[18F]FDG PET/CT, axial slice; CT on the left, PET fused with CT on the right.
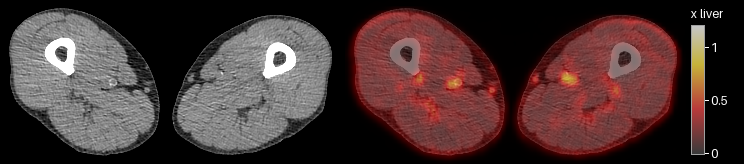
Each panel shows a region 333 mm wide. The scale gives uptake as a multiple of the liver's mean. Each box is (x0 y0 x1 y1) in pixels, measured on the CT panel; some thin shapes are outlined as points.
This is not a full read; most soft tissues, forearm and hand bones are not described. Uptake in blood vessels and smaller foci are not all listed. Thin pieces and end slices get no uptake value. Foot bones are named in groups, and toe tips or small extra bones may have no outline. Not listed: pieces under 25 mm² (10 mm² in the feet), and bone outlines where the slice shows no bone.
Thigh level.
Anatomy and uptake:
Left femur: (263 42 295 78); mean uptake 0.1 times the liver's
Right femur: (44 37 75 74); mean uptake 0.1 times the liver's